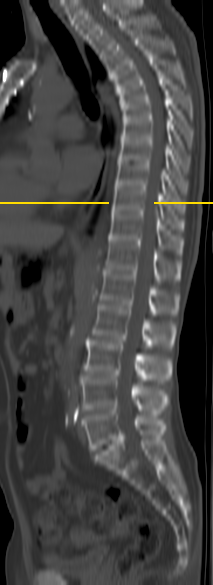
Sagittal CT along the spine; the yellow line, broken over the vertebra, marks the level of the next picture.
The line crosses the T10 vertebral body.
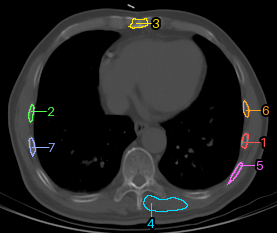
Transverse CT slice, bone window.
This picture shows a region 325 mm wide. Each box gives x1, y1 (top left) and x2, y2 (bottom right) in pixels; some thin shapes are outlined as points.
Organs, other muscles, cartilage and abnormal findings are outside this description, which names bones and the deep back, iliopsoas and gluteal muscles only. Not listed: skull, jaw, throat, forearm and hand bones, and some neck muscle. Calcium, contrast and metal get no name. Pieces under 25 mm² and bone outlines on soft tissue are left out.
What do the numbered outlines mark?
1: left rib 8
2: right rib 7
3: sternum
4: left paraspinal muscles
5: left rib 9
6: left rib 7
7: right rib 8
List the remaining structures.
Part of T9: x1=137 y1=194 x2=141 y2=208
T10: x1=114 y1=148 x2=165 y2=200
Left rib 6: x1=235 y1=63 x2=243 y2=83
Left rib 10: x1=183 y1=192 x2=209 y2=198
Right rib 6: x1=34 y1=64 x2=41 y2=86
Right rib 9: x1=37 y1=170 x2=54 y2=191
Right rib 10: x1=73 y1=194 x2=99 y2=201
Right paraspinal muscles: x1=95 y1=196 x2=135 y2=211